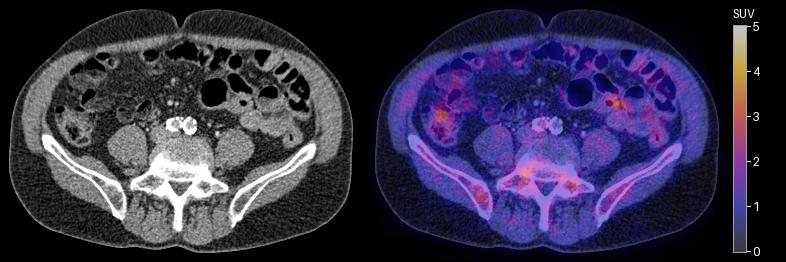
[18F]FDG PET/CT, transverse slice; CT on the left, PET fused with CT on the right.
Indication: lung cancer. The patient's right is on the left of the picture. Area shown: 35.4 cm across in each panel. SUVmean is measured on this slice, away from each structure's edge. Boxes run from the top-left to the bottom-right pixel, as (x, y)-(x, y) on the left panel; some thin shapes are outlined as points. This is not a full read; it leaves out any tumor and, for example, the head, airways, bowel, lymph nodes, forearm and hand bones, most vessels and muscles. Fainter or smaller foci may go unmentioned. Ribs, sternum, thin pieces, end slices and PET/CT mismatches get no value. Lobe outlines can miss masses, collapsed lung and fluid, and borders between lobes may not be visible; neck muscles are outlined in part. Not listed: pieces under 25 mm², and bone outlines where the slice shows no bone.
Level of the iliac crests.
Left paraspinal muscles (186, 206)-(227, 241): mean SUV 1.0. Right paraspinal muscles (129, 198)-(171, 238): mean SUV 1.1. Left gluteus medius, outline (303, 164) (307, 165) (307, 175) (293, 191) (261, 208) (251, 209) (252, 202) (271, 182), mean SUV 0.9. Right gluteus medius outline (48, 155) (90, 182) (104, 199) (105, 208) (98, 208) (60, 185) (46, 166): mean SUV 1.1. Left psoas muscle (217, 130)-(251, 166): mean SUV 1.3. The left iliopsoas muscle is at (246, 172)-(256, 178). The right psoas muscle is at (109, 125)-(147, 164), mean SUV 1.1. The right iliacus muscle is at (72, 156)-(108, 174). The left iliac bone is at outline (309, 142) (316, 145) (313, 157) (268, 183) (251, 199) (241, 218) (232, 226) (229, 206) (235, 193) (255, 179) (284, 167), mean SUV 1.7. Right iliac bone, outline (43, 133) (50, 135) (72, 161) (118, 182) (125, 196) (122, 220) (112, 214) (105, 196) (88, 178) (72, 171) (43, 146), mean SUV 1.8. The vertebra is at outline (160, 153) (171, 161) (205, 164) (211, 177) (227, 186) (225, 191) (208, 195) (191, 192) (182, 206) (181, 229) (174, 228) (175, 209) (167, 192) (154, 194) (131, 188) (132, 181) (144, 175), mean SUV 2.0.